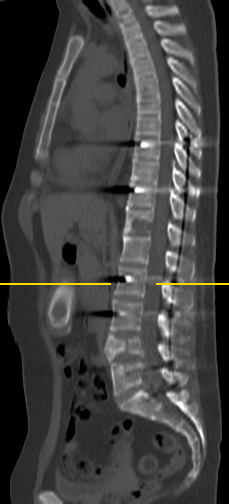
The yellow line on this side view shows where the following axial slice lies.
Level: L2.
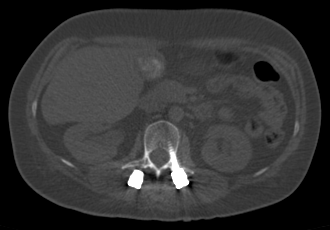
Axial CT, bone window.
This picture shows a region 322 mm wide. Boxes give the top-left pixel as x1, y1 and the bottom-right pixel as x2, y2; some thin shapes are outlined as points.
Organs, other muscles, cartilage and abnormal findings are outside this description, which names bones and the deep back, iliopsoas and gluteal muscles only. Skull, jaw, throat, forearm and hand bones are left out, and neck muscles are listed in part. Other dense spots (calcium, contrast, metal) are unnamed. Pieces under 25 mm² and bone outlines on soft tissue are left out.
| Structure | Location |
|---|---|
| L2 vertebra | outline 160,120 168,121 178,129 175,157 164,148 151,149 147,156 157,167 171,160 170,168 163,168 158,176 153,168 142,163 122,168 145,157 143,137 146,127 |
| left 11th rib | x1=294 y1=121 x2=298 y2=134 |
| left 12th rib | x1=256 y1=167 x2=267 y2=174 |
| right 11th rib | x1=32 y1=101 x2=36 y2=114 |
| right 12th rib | x1=60 y1=158 x2=73 y2=166 |
| left deep back muscles | x1=163 y1=177 x2=222 y2=206 |
| right deep back muscles | x1=92 y1=172 x2=150 y2=203 |
| left psoas | x1=182 y1=138 x2=188 y2=157 |
| right psoas | x1=132 y1=143 x2=138 y2=154 |